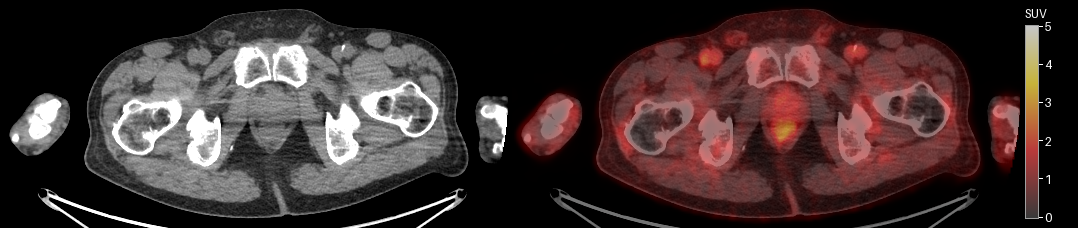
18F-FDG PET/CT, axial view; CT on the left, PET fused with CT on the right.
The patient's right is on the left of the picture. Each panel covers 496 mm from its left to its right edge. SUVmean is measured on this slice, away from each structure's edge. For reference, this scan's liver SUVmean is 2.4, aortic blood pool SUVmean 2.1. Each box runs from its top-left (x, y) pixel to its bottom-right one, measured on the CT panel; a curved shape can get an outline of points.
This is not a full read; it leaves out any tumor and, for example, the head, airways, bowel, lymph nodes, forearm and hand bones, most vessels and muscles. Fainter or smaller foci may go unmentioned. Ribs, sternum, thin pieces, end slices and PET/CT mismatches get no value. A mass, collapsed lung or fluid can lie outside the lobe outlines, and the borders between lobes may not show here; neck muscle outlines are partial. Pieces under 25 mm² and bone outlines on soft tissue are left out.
Pelvis.
Left femoral artery: (342, 44) to (353, 56). Right femoral artery at (187, 49) to (197, 61). Left femoral vein at (332, 46) to (343, 60). The right femoral vein is at (197, 49) to (210, 63). The left gluteus maximus is at (292, 137) to (441, 193), SUVmean about 0.7. The right gluteus maximus is at (124, 158) to (255, 201), SUVmean about 0.7. Left iliopsoas (352, 51) to (392, 83): SUVmean about 0.8. Right iliopsoas (155, 61) to (189, 88): SUVmean about 0.7. Left ischium, (325, 109) to (358, 164), SUVmean about 0.9. Left pubic bone (272, 46) to (307, 86): SUVmean about 1.0. Right ischium, (187, 118) to (220, 166), SUVmean about 1.1. Right pubic bone (234, 47) to (270, 87): SUVmean about 1.0. Left femur (359, 81) to (437, 136): SUVmean about 0.4. The right femur is at (113, 95) to (184, 154), SUVmean about 0.4.